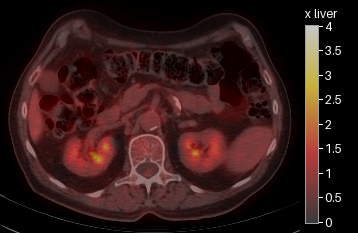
[18F]FDG PET/CT, axial view; fused image.
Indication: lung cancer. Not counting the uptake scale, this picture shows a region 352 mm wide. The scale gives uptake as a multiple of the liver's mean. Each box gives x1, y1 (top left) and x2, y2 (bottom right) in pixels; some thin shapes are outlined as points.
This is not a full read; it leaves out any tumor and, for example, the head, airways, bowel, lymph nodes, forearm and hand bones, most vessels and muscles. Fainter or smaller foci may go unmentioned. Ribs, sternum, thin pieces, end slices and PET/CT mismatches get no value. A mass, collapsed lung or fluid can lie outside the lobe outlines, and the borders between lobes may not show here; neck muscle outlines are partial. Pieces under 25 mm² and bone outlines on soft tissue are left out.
Abdomen.
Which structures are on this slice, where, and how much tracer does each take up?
On this slice:
Gallbladder: x1=41 y1=72 x2=56 y2=90
Left kidney: x1=178 y1=128 x2=225 y2=172; mean uptake 1.1 times the liver's
Right kidney: x1=62 y1=136 x2=115 y2=176; mean uptake 1.3 times the liver's
Liver: x1=28 y1=90 x2=42 y2=140; mean uptake on this slice 1.0 times the whole liver's mean
Pancreas: x1=116 y1=85 x2=142 y2=111; mean uptake 0.7 times the liver's
Spleen: x1=228 y1=127 x2=271 y2=171; mean uptake 0.7 times the liver's
Aorta: x1=138 y1=110 x2=160 y2=129; mean uptake 0.7 times the liver's
Inferior vena cava: x1=123 y1=114 x2=129 y2=121
Left deep back muscles: x1=154 y1=184 x2=211 y2=208; mean uptake 0.4 times the liver's
Right deep back muscles: x1=93 y1=188 x2=144 y2=209; mean uptake 0.5 times the liver's
Vertebra: x1=115 y1=134 x2=179 y2=192; mean uptake 0.8 times the liver's
Right ribs: x1=29 y1=68 x2=38 y2=84 and x1=22 y1=103 x2=26 y2=117 and x1=26 y1=141 x2=34 y2=156 and x1=50 y1=178 x2=64 y2=187 and x1=88 y1=190 x2=103 y2=196
Left ribs: x1=264 y1=71 x2=271 y2=84 and x1=273 y1=101 x2=277 y2=113 and x1=267 y1=140 x2=275 y2=154 and x1=233 y1=178 x2=249 y2=187 and x1=190 y1=186 x2=202 y2=192
Increased uptake in or close to the left kidney lies at x1=193 y1=150 x2=198 y2=155; peak uptake 2.5 times the liver's mean. Increased uptake in or close to the right kidney lies at x1=92 y1=153 x2=101 y2=161; peak uptake 2.6 times the liver's mean.